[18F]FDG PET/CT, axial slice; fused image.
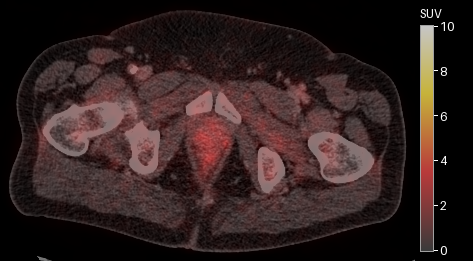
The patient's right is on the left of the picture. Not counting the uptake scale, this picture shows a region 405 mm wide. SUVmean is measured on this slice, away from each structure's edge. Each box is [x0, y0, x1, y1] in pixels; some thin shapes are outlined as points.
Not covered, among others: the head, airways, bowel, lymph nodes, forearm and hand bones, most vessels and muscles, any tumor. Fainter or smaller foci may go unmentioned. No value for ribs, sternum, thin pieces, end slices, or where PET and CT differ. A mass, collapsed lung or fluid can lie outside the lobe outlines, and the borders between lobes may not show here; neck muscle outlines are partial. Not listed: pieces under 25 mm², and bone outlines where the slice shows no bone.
Pelvic level.
On this slice:
- Right femoral artery: [129, 64, 137, 72]
- Right femoral vein: [139, 67, 149, 77]
- Left gluteus maximus: [218, 183, 375, 232]; SUVmean 0.5
- Right gluteus maximus: [39, 155, 180, 225]; SUVmean 0.5
- Left iliopsoas: [310, 107, 334, 128]; SUVmean 1.0
- Right iliopsoas: [89, 75, 123, 95]; SUVmean 0.8
- Left ischium: [258, 147, 285, 192]; SUVmean 1.4
- Left pubic bone: [215, 92, 240, 125]; SUVmean 1.1
- Right ischium: [129, 126, 158, 174]; SUVmean 1.1
- Right pubic bone: [187, 92, 211, 115]; SUVmean 1.5
- Left femur: [308, 131, 372, 182]; SUVmean 0.8
- Right femur: [43, 98, 137, 155]; SUVmean 0.9